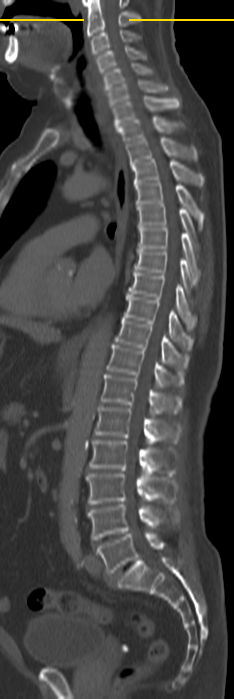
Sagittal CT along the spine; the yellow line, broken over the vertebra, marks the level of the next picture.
The line runs through the body of C2.
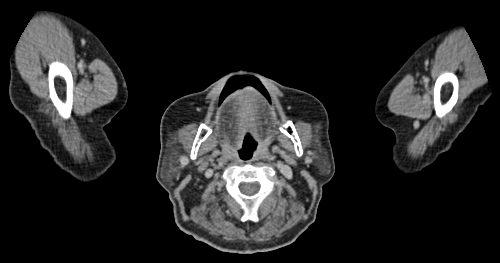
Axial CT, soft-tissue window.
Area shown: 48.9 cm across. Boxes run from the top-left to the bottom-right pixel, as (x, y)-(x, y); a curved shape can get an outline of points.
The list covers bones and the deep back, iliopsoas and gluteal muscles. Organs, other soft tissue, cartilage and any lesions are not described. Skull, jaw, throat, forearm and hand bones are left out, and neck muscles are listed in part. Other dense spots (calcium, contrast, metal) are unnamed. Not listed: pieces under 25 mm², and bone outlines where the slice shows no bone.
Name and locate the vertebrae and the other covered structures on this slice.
Anatomy:
C2 vertebra: (223, 164)-(274, 220)
Left humerus: (434, 72)-(457, 117)
Right humerus: (49, 61)-(72, 118)